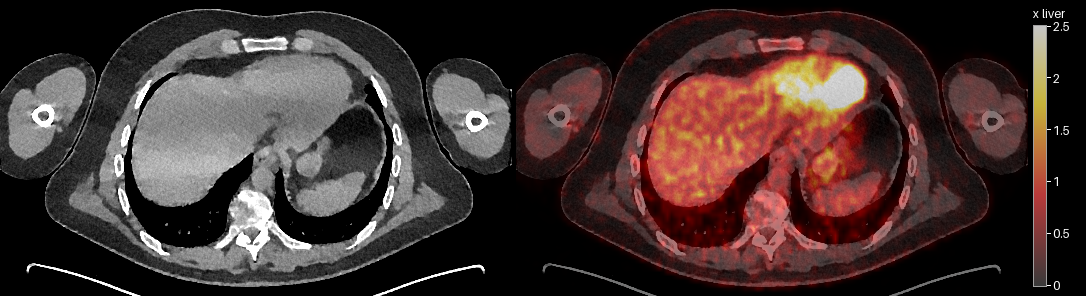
18F-FDG PET/CT, axial view; left: CT; right: fused PET/CT.
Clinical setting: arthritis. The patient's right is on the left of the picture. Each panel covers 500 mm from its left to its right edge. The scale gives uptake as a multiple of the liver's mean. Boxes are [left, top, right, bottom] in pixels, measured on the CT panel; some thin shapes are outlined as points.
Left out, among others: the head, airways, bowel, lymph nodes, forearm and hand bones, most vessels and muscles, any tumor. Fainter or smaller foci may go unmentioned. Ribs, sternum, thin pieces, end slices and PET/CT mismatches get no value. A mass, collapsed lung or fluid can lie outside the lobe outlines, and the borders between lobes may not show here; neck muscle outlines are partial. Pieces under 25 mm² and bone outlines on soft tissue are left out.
Lower chest and upper abdomen.
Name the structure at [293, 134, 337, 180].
Stomach, mean uptake 1.1 times the liver's.
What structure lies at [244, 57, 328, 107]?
Right ventricle, mean uptake 1.9 times the liver's.
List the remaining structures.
Sternum: [242, 38, 286, 51]
Left lower lobe: outline 387,124 393,134 392,166 386,192 369,223 354,236 332,242 301,241 288,235 276,216 276,176 280,174 286,203 299,216 308,219 341,216 363,204 378,189 390,146; mean uptake 0.3 times the liver's
Right ribs: [135, 80, 151, 108] and [121, 125, 130, 145] and [115, 155, 123, 176] and [118, 189, 128, 215] and [213, 226, 236, 248] and [141, 231, 168, 255]
Liver: [130, 71, 307, 207]; mean uptake on this slice 1.0 times the whole liver's mean
Right deep back muscles: [201, 246, 250, 267]; mean uptake 0.4 times the liver's
Right lower lobe: outline 127,150 129,176 135,193 147,205 166,211 182,211 203,204 222,177 251,156 251,170 229,199 225,227 220,235 200,246 175,246 150,235 136,218 127,199 124,184; mean uptake 0.3 times the liver's
Right middle lobe: [144, 78, 162, 98]
Left ribs: [371, 77, 387, 107] and [392, 125, 400, 144] and [392, 155, 399, 176] and [383, 186, 393, 208] and [346, 222, 374, 248] and outline 272,222 287,236 307,243 310,247 289,247 270,230
Myocardium: [301, 66, 350, 121]; above 2.5 times the liver's mean, the top of the scale
Left humerus: [467, 110, 489, 132]; mean uptake 0.1 times the liver's
Right humerus: [30, 104, 54, 126]; mean uptake 0.2 times the liver's
Left deep back muscles: [258, 246, 311, 268]; mean uptake 0.3 times the liver's
Aorta: [252, 167, 274, 189]; mean uptake 0.7 times the liver's
Left upper lobe: [367, 85, 383, 112]
Left ventricle: [321, 77, 340, 96]
Inferior vena cava: [230, 142, 252, 160]; mean uptake 0.8 times the liver's
Spleen: [296, 171, 367, 215]; mean uptake 0.7 times the liver's
Vertebrae (parts of two levels): [230, 191, 281, 250] and [238, 242, 261, 259]